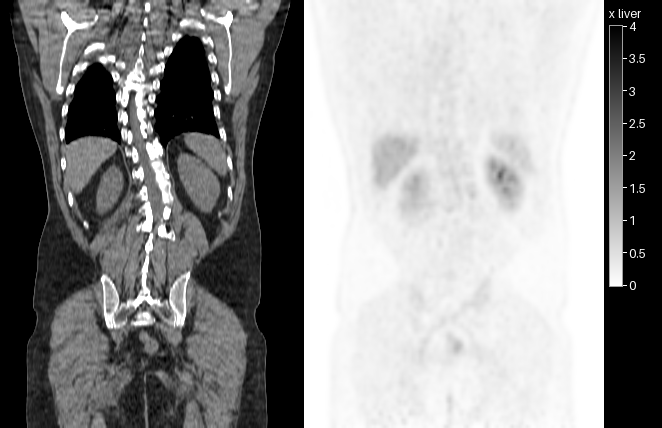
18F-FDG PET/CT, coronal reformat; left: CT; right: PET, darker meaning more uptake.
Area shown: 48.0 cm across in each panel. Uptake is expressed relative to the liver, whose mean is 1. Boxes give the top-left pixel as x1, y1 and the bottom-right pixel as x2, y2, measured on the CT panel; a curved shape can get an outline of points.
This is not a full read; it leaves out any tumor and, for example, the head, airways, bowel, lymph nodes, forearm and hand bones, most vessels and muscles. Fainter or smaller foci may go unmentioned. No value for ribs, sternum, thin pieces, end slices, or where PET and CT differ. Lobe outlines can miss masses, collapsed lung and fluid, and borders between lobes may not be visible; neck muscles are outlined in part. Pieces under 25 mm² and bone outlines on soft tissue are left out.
The plane lies in the back part of the trunk.
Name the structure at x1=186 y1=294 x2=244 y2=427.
Left gluteus maximus, mean uptake 0.2 times the liver's.
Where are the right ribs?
At x1=85 y1=44 x2=103 y2=55 and x1=101 y1=56 x2=115 y2=61 and x1=72 y1=62 x2=85 y2=74 and x1=113 y1=72 x2=118 y2=80 and x1=66 y1=84 x2=73 y2=96 and x1=116 y1=91 x2=120 y2=102 and x1=62 y1=106 x2=67 y2=118 and x1=118 y1=109 x2=122 y2=121 and x1=60 y1=128 x2=63 y2=140 and x1=121 y1=128 x2=126 y2=140 and x1=126 y1=150 x2=129 y2=155 and x1=61 y1=159 x2=64 y2=168 and x1=132 y1=172 x2=137 y2=177 and x1=68 y1=194 x2=71 y2=205 and x1=84 y1=222 x2=87 y2=227.
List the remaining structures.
Right deep back muscles: x1=102 y1=216 x2=143 y2=299 and x1=117 y1=6 x2=141 y2=71; mean uptake 0.3 times the liver's
Left lower lobe: x1=154 y1=41 x2=218 y2=146; mean uptake 0.3 times the liver's
Left scapula: outline 228,9 231,12 232,21 228,28 231,55 229,59 230,86 229,93 226,93 225,87 229,80 228,62 230,55 228,34 224,24 219,24 218,21 213,21 212,18 206,18 205,15 202,15 202,12 208,12 209,16 215,16 217,19 218,16 225,16; mean uptake 0.2 times the liver's
Right gluteus maximus: x1=49 y1=291 x2=126 y2=427; mean uptake 0.2 times the liver's
Left deep back muscles: x1=149 y1=237 x2=194 y2=296 and x1=144 y1=0 x2=167 y2=68; mean uptake 0.3 times the liver's
Right gluteus medius: x1=94 y1=284 x2=99 y2=296
Right ilium: x1=101 y1=275 x2=118 y2=327; mean uptake 0.4 times the liver's
Left gluteus medius: x1=189 y1=281 x2=201 y2=299
Left ilium: x1=170 y1=272 x2=189 y2=324; mean uptake 0.5 times the liver's
Left upper lobe: x1=183 y1=37 x2=202 y2=52
Liver: x1=66 y1=137 x2=115 y2=193; here 1.0 times the whole liver's mean
Right scapula: outline 61,12 66,12 66,15 67,16 69,16 69,18 70,19 73,19 73,21 74,22 93,22 94,21 94,19 96,19 96,21 94,22 94,24 89,24 88,25 88,27 78,27 77,28 77,30 74,30 73,31 73,33 70,33 69,34 69,36 68,37 68,40 66,41 66,46 65,47 64,52 63,53 63,58 61,62 61,68 60,69 60,86 62,87 62,90 60,91 60,93 58,93 58,91 56,90 56,87 57,86 58,81 59,80 59,72 60,71 60,66 61,65 61,56 62,55 62,50 64,46 64,41 65,40 65,37 67,36 67,28 66,27 66,25 64,24 64,22 62,21 62,19 61,18; mean uptake 0.3 times the liver's
Right kidney: x1=96 y1=166 x2=122 y2=211; mean uptake 1.0 times the liver's
Left psoas: x1=173 y1=200 x2=182 y2=227; mean uptake 0.4 times the liver's
Vertebrae (parts of 17 levels): x1=145 y1=3 x2=149 y2=11 and x1=144 y1=19 x2=146 y2=24 and x1=142 y1=34 x2=144 y2=40 and x1=139 y1=47 x2=143 y2=58 and x1=157 y1=53 x2=162 y2=58 and x1=135 y1=59 x2=142 y2=71 and x1=116 y1=62 x2=124 y2=68 and x1=149 y1=66 x2=157 y2=74 and x1=127 y1=69 x2=144 y2=83 and x1=119 y1=78 x2=151 y2=96 and x1=121 y1=91 x2=127 y2=105 and x1=135 y1=94 x2=146 y2=108 and x1=138 y1=109 x2=145 y2=121 and x1=123 y1=112 x2=127 y2=124 and x1=140 y1=125 x2=146 y2=136 and x1=128 y1=131 x2=131 y2=143 and x1=146 y1=144 x2=156 y2=158 and x1=132 y1=150 x2=137 y2=161 and x1=151 y1=162 x2=167 y2=183 and x1=137 y1=169 x2=143 y2=180 and x1=159 y1=181 x2=172 y2=202 and x1=140 y1=187 x2=146 y2=199 and x1=138 y1=203 x2=152 y2=230 and x1=163 y1=206 x2=169 y2=218 and x1=137 y1=225 x2=140 y2=230 and x1=160 y1=225 x2=174 y2=240 and x1=145 y1=234 x2=152 y2=252 and x1=142 y1=256 x2=148 y2=271 and x1=142 y1=275 x2=145 y2=286; mean uptake 0.6 times the liver's
Spleen: x1=184 y1=134 x2=226 y2=174; mean uptake 0.7 times the liver's
Right lower lobe: x1=65 y1=62 x2=119 y2=143; mean uptake 0.3 times the liver's
Left humerus: x1=247 y1=0 x2=251 y2=2
Left ribs: x1=180 y1=19 x2=203 y2=27 and x1=173 y1=31 x2=180 y2=40 and x1=203 y1=37 x2=212 y2=46 and x1=164 y1=47 x2=171 y2=55 and x1=209 y1=53 x2=216 y2=65 and x1=158 y1=62 x2=164 y2=71 and x1=212 y1=72 x2=218 y2=83 and x1=153 y1=78 x2=159 y2=90 and x1=214 y1=91 x2=220 y2=99 and x1=148 y1=94 x2=154 y2=102 and x1=214 y1=106 x2=219 y2=118 and x1=147 y1=106 x2=153 y2=115 and x1=147 y1=125 x2=151 y2=133 and x1=220 y1=128 x2=225 y2=140 and x1=154 y1=141 x2=161 y2=149 and x1=228 y1=156 x2=232 y2=168 and x1=228 y1=187 x2=232 y2=199
Sacrum: outline 143,287 147,287 151,300 159,300 160,303 164,303 166,300 168,308 174,312 175,324 168,324 167,321 164,321 160,312 153,308 147,299 142,299 132,311 127,312 124,324 121,324 120,327 114,327 113,316 116,315 121,303 126,303 127,300 136,300 and x1=131 y1=312 x2=154 y2=324; mean uptake 0.3 times the liver's
Left kidney: x1=178 y1=153 x2=219 y2=211; mean uptake 1.2 times the liver's
Increased uptake in or close to the left kidney lies at x1=194 y1=172 x2=198 y2=177; peak uptake 2.5 times the liver's mean.